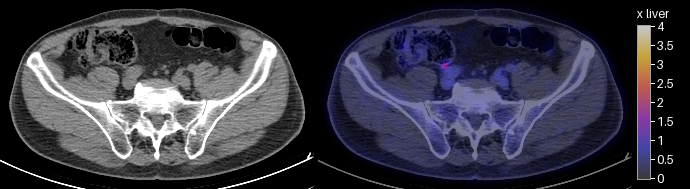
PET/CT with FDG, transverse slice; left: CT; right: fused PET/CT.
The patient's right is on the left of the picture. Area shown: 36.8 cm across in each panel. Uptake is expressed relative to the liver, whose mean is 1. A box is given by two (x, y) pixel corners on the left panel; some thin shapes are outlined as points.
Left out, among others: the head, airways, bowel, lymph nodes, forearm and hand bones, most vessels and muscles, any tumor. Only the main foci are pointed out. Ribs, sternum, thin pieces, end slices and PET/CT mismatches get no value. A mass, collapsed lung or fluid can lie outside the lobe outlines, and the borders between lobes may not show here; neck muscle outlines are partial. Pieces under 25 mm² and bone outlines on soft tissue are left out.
Pelvic level.
Left iliac artery: (187, 65)-(193, 70). The right iliac artery is at (126, 66)-(142, 76). Left iliac vein: (173, 74)-(189, 88). Right iliac vein: (123, 76)-(135, 89). Left deep back muscles, (162, 138)-(183, 163), mean uptake 0.2 times the liver's. Right deep back muscles (131, 140)-(151, 163): mean uptake 0.3 times the liver's. Left gluteus maximus, (203, 134)-(258, 161), mean uptake 0.2 times the liver's. The right gluteus maximus is at (58, 137)-(113, 165), mean uptake 0.3 times the liver's. Left gluteus medius outline (278, 70) (284, 72) (286, 80) (285, 98) (279, 113) (264, 124) (213, 140) (211, 135) (217, 125) (240, 107) (258, 98): mean uptake 0.2 times the liver's. The right gluteus medius is at (23, 84)-(102, 141), mean uptake 0.3 times the liver's. Left gluteus minimus: (240, 86)-(263, 104). The right gluteus minimus is at (41, 88)-(63, 102). Left iliopsoas (191, 54)-(257, 97): mean uptake 0.2 times the liver's. Right iliopsoas (52, 67)-(118, 100): mean uptake 0.3 times the liver's. Left ilium, outline (265, 41) (270, 42) (276, 50) (265, 79) (226, 111) (207, 135) (201, 153) (190, 158) (185, 151) (188, 133) (203, 115) (207, 102) (221, 100) (247, 82) (253, 74), mean uptake 0.4 times the liver's. Right ilium outline (35, 52) (39, 53) (57, 83) (68, 92) (87, 101) (105, 103) (109, 115) (126, 133) (131, 147) (128, 156) (122, 158) (115, 153) (107, 136) (91, 117) (43, 86) (27, 64) (28, 58): mean uptake 0.5 times the liver's. Sacrum, (107, 86)-(205, 154), mean uptake 0.4 times the liver's.